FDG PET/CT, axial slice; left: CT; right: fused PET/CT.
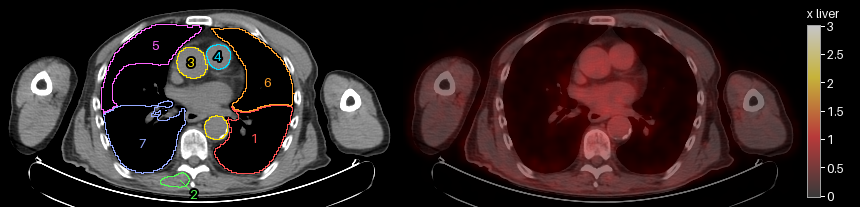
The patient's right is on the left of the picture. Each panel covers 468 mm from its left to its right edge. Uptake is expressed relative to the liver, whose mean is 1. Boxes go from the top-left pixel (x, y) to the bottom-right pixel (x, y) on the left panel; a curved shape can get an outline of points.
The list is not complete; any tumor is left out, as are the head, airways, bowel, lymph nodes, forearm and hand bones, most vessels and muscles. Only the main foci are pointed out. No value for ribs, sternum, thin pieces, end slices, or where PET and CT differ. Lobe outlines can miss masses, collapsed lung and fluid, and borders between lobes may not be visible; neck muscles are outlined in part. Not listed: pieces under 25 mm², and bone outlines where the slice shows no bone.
Thoracic level.
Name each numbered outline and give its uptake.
1: lower lobe of the left lung, about 0.2 x liver
2: right paraspinal muscles, about 0.4 x liver
3: aorta, about 0.8 x liver
4: pulmonary artery, about 0.7 x liver
5: upper lobe of the right lung, about 0.2 x liver
6: upper lobe of the left lung, about 0.2 x liver
7: lower lobe of the right lung, about 0.3 x liver
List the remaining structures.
Middle lobe of the right lung: (113, 64) to (167, 105); about 0.3 x liver
Left atrium: (182, 83) to (227, 110); about 0.8 x liver
Left paraspinal muscles: (197, 174) to (227, 188); about 0.4 x liver
Left humerus: (340, 89) to (360, 111); about 0.1 x liver
Right humerus: (31, 71) to (51, 95); about 0.2 x liver
Sternum: (186, 16) to (211, 24)
Vertebra: (181, 130) to (207, 159) and (178, 165) to (208, 177); about 0.7 x liver
Right ribs: (121, 28) to (140, 42) and (98, 65) to (105, 81) and (93, 98) to (99, 110) and (96, 117) to (103, 128) and (101, 135) to (109, 149) and (114, 164) to (130, 177)
Left ribs: (252, 30) to (266, 42) and (284, 57) to (293, 73) and (294, 92) to (300, 104) and (291, 117) to (297, 128) and (282, 136) to (291, 149) and (260, 162) to (276, 178)